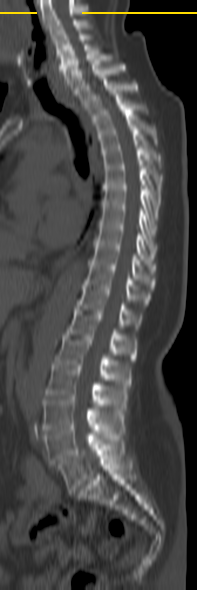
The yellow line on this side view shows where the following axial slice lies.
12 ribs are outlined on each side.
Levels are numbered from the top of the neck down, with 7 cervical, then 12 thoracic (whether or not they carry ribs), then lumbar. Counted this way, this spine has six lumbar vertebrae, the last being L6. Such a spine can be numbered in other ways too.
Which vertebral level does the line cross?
The line runs through the body of C2.
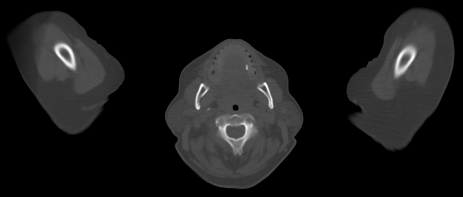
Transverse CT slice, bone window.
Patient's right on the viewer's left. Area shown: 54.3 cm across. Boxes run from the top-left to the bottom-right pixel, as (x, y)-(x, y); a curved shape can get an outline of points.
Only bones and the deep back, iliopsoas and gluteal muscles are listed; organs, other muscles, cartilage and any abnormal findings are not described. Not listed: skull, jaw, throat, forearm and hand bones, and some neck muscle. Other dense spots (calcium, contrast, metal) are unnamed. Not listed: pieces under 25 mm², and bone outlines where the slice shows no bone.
On this slice:
- C2 vertebra: (215, 114)-(256, 154)
- Left humerus: (394, 44)-(416, 77)
- Right humerus: (53, 41)-(76, 70)